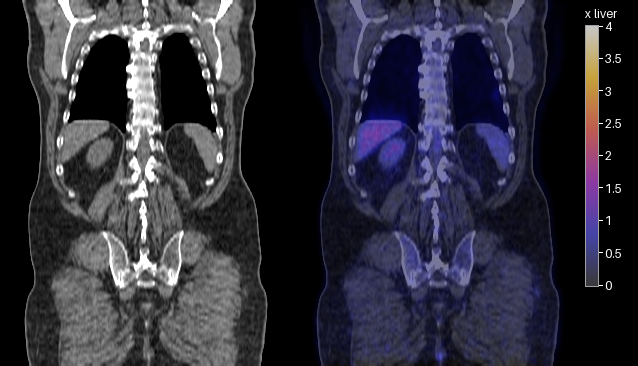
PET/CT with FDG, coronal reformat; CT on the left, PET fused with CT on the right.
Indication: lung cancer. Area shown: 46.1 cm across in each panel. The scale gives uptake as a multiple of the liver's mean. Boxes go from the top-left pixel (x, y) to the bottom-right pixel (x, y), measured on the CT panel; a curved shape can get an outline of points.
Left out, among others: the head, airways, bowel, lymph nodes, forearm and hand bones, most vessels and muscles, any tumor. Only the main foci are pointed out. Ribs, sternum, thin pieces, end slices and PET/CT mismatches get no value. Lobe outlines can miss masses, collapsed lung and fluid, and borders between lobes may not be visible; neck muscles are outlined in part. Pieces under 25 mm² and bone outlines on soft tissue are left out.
The plane lies in the back part of the trunk.
| Structure | Location | Uptake |
|---|---|---|
| right kidney | (86, 138) to (113, 168) | mean uptake 0.9 times the liver's |
| liver | (62, 119) to (108, 162) | here 1.1 times the whole liver's mean |
| left lower lobe | (160, 44) to (215, 130) | mean uptake 0.3 times the liver's |
| right lower lobe | (69, 50) to (128, 130) | mean uptake 0.3 times the liver's |
| left upper lobe | (165, 34) to (194, 55) | - |
| right upper lobe | (86, 34) to (126, 62) | mean uptake 0.3 times the liver's |
| spleen | (184, 125) to (216, 171) | mean uptake 0.7 times the liver's |
| left deep back muscles | (148, 178) to (180, 256) and (149, 0) to (167, 30) | mean uptake 0.3 times the liver's |
| right deep back muscles | (110, 200) to (139, 256) and (122, 3) to (142, 27) | mean uptake 0.3 times the liver's |
| left gluteus maximus | (161, 253) to (239, 365) | mean uptake 0.2 times the liver's |
| right gluteus maximus | (52, 269) to (131, 365) | mean uptake 0.2 times the liver's |
| left gluteus medius | (182, 228) to (208, 262) | mean uptake 0.2 times the liver's |
| right gluteus medius | (70, 231) to (108, 268) | mean uptake 0.3 times the liver's |
| left ilium | (162, 231) to (183, 284) | mean uptake 0.5 times the liver's |
| right ilium | (103, 231) to (127, 284) | mean uptake 0.5 times the liver's |
| sacrum | (120, 247) to (172, 287) | mean uptake 0.3 times the liver's |
| left scapula | outline (221, 0) (232, 0) (232, 2) (227, 6) (226, 12) (221, 16) (214, 28) (215, 37) (219, 41) (221, 66) (219, 77) (216, 77) (216, 63) (219, 53) (212, 33) (212, 25) (197, 24) (193, 16) (197, 16) (201, 22) (204, 19) (214, 19) (219, 12) | mean uptake 0.2 times the liver's |
| right scapula | outline (57, 0) (68, 0) (70, 12) (75, 19) (91, 19) (94, 16) (94, 21) (91, 21) (90, 24) (73, 25) (65, 53) (66, 77) (63, 77) (62, 74) (62, 59) (70, 25) (62, 12) (62, 6) | mean uptake 0.3 times the liver's |
| vertebrae (parts of 17 levels) | (143, 0) to (147, 5) and (144, 9) to (147, 18) and (142, 22) to (149, 30) and (125, 25) to (164, 40) and (135, 41) to (154, 55) and (131, 56) to (151, 68) and (131, 69) to (152, 80) and (131, 81) to (153, 93) and (132, 94) to (155, 108) and (132, 109) to (155, 124) and (131, 122) to (154, 137) and (132, 138) to (137, 149) and (150, 138) to (154, 149) and (129, 156) to (137, 168) and (145, 156) to (160, 177) and (120, 172) to (136, 184) and (151, 172) to (157, 184) and (132, 181) to (147, 196) and (128, 194) to (131, 199) and (139, 200) to (145, 212) and (141, 216) to (146, 227) and (141, 228) to (145, 243) | mean uptake 0.5 times the liver's |
| right ribs | (113, 28) to (124, 33) and (89, 31) to (106, 40) and (128, 41) to (132, 49) and (81, 47) to (88, 55) and (76, 59) to (82, 68) and (72, 75) to (77, 83) and (69, 91) to (74, 102) and (63, 113) to (68, 121) and (126, 125) to (129, 130) and (57, 138) to (62, 146) and (126, 141) to (130, 149) and (56, 166) to (61, 174) and (68, 191) to (72, 196) | - |
| left ribs | (167, 25) to (191, 30) and (156, 41) to (161, 49) and (191, 41) to (200, 46) and (152, 53) to (155, 62) and (198, 53) to (206, 62) and (203, 69) to (209, 77) and (208, 84) to (213, 96) and (211, 103) to (216, 115) and (156, 125) to (160, 130) and (216, 128) to (222, 137) and (156, 144) to (162, 149) and (217, 153) to (221, 162) and (207, 178) to (213, 184) | - |